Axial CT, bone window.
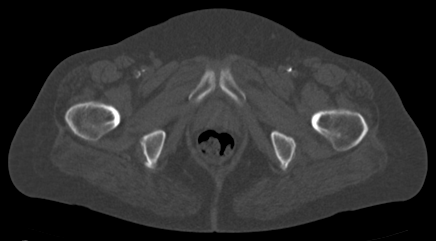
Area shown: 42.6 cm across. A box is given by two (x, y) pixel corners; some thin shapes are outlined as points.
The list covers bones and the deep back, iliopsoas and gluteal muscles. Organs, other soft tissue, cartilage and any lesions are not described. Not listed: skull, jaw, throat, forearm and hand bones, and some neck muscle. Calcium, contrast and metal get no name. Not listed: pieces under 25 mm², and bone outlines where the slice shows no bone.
The slice passes through the pelvis.
[{"structure": "left ischium", "location": "(270, 131)-(295, 170)"}, {"structure": "left pubis", "location": "(219, 65)-(246, 108)"}, {"structure": "right ischium", "location": "(139, 129)-(164, 168)"}, {"structure": "right pubis", "location": "(188, 69)-(215, 105)"}, {"structure": "left femur", "location": "(311, 108)-(368, 150)"}, {"structure": "right femur", "location": "(65, 101)-(120, 141)"}, {"structure": "left gluteus maximus", "location": "(237, 149)-(377, 216)"}, {"structure": "right gluteus maximus", "location": "(58, 141)-(196, 214)"}, {"structure": "left iliopsoas muscle", "location": "(303, 83)-(326, 105)"}, {"structure": "right iliopsoas muscle", "location": "(109, 84)-(128, 105)"}]